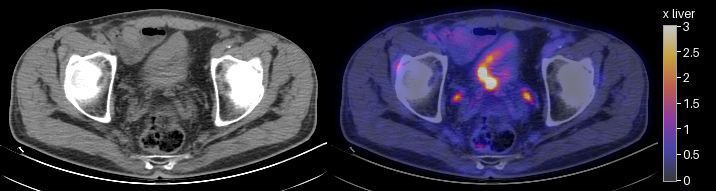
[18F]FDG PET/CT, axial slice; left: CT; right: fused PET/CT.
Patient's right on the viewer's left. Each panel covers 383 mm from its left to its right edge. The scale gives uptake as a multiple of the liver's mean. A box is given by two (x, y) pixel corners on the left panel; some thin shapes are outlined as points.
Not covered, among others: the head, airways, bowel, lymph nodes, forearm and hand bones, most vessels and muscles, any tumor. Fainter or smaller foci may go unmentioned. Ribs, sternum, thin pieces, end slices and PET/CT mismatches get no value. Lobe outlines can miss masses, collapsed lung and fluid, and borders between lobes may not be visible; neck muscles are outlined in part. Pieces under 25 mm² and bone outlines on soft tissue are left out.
The slice passes through the pelvis.
[{"structure": "urinary bladder", "location": "(147, 39)-(187, 84)", "uptake": "peak above 3 times the liver's mean, the top of the scale"}, {"structure": "left external iliac or femoral artery", "location": "(223, 39)-(234, 48)"}, {"structure": "right external iliac or femoral artery", "location": "(96, 34)-(105, 42)"}, {"structure": "left external iliac or femoral vein", "location": "(210, 43)-(224, 57)"}, {"structure": "right external iliac or femoral vein", "location": "(105, 41)-(113, 50)"}, {"structure": "left gluteus maximus", "location": "outline (298, 112) (303, 114) (300, 125) (288, 137) (257, 145) (206, 165) (191, 164) (193, 159) (210, 146)", "uptake": "mean uptake 0.3 times the liver's"}, {"structure": "right gluteus maximus", "location": "outline (23, 106) (112, 143) (133, 160) (134, 166) (126, 167) (31, 135) (24, 125)", "uptake": "mean uptake 0.3 times the liver's"}, {"structure": "left gluteus medius", "location": "(273, 58)-(309, 115)", "uptake": "mean uptake 0.3 times the liver's"}, {"structure": "right gluteus medius", "location": "(17, 54)-(49, 113)", "uptake": "mean uptake 0.3 times the liver's"}, {"structure": "left gluteus minimus", "location": "(256, 55)-(287, 112)", "uptake": "mean uptake 0.3 times the liver's"}, {"structure": "right gluteus minimus", "location": "outline (47, 56) (53, 61) (55, 75) (72, 106) (71, 109) (53, 98) (42, 77)", "uptake": "mean uptake 0.3 times the liver's"}, {"structure": "left iliopsoas", "location": "(229, 37)-(272, 59)", "uptake": "mean uptake 0.3 times the liver's"}, {"structure": "right iliopsoas", "location": "(61, 31)-(103, 53)", "uptake": "mean uptake 0.3 times the liver's"}, {"structure": "left ilium and acetabulum", "location": "(211, 55)-(263, 126)", "uptake": "mean uptake 0.2 times the liver's"}, {"structure": "right ilium and acetabulum", "location": "(64, 52)-(115, 122)", "uptake": "mean uptake 0.3 times the liver's"}, {"structure": "coccyx or lowest sacrum", "location": "(137, 155)-(187, 168)"}, {"structure": "left femur", "location": "(232, 83)-(244, 95)"}, {"structure": "right femur", "location": "(85, 71)-(96, 91)"}]
On PET there is increased uptake at (146, 56)-(165, 89), in or next to the urinary bladder (peak above 3 times the liver's mean, the top of the scale).